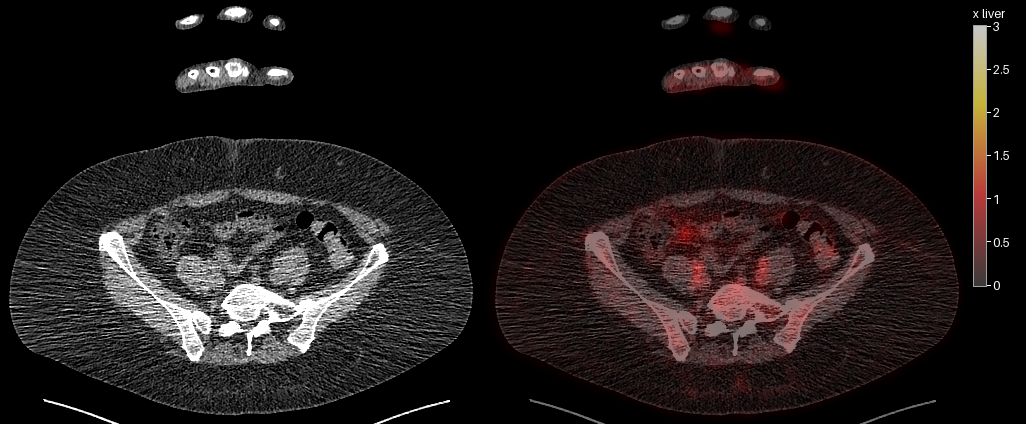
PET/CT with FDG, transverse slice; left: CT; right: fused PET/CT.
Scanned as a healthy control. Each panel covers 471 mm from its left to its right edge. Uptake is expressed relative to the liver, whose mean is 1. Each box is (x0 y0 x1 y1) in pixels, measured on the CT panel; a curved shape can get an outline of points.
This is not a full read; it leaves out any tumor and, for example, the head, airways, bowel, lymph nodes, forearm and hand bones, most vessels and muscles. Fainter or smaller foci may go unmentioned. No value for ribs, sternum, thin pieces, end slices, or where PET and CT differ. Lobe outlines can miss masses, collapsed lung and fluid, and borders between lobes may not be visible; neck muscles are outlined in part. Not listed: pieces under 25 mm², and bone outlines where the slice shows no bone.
Pelvis.
On this slice:
Right iliac artery: (208 260 221 271)
Left iliac vein: (269 267 284 283)
Right iliac vein: (212 272 224 289)
Left deep back muscles: (254 334 288 362); mean uptake 0.2 times the liver's
Right deep back muscles: (206 337 244 363); mean uptake 0.2 times the liver's
Right gluteus maximus: (166 349 178 356)
Left gluteus medius: outline 374,269 381,270 381,279 375,289 347,316 320,331 319,321 323,313 355,289; mean uptake 0.2 times the liver's
Right gluteus medius: outline 105,260 113,263 167,313 178,329 178,340 160,333 109,297 102,277 102,261; mean uptake 0.2 times the liver's
Left psoas: (277 249 307 282); mean uptake 0.2 times the liver's
Left iliacus: outline 357,266 359,266 355,274 339,288 319,297 312,297 309,294 317,287 339,280
Right psoas: (177 257 213 291); mean uptake 0.3 times the liver's
Right iliacus: outline 134,261 188,302 183,305 155,291 140,277
Left ilium: outline 377,243 381,243 387,253 384,263 324,310 315,324 313,338 301,352 288,341 288,336 301,324 306,300 326,298 346,286 361,270; mean uptake 0.4 times the liver's
Right ilium: outline 112,230 121,235 137,274 166,300 190,311 191,323 203,346 198,360 189,359 179,327 171,314 101,248 99,240 102,234; mean uptake 0.4 times the liver's
Sacrum: (222 285 303 347) and (192 310 210 333); mean uptake 0.5 times the liver's